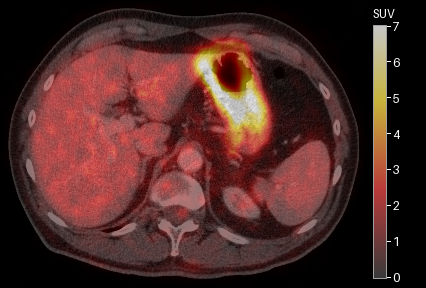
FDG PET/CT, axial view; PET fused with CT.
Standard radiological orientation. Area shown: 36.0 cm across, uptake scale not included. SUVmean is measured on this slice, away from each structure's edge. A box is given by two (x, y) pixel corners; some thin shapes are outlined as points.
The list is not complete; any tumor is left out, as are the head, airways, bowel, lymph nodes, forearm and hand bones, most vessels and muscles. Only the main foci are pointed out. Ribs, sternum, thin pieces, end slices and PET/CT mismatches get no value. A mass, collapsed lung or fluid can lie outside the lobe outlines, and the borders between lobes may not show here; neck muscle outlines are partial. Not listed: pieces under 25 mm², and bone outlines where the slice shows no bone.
The slice passes through the abdomen.
[{"structure": "right adrenal gland", "location": "(138, 156)-(151, 182)"}, {"structure": "left kidney", "location": "(223, 188)-(257, 218)", "uptake": "SUVmean about 1.4, below the liver"}, {"structure": "liver", "location": "(31, 45)-(217, 227)", "uptake": "SUVmean about 1.9"}, {"structure": "spleen", "location": "(252, 140)-(328, 225)", "uptake": "SUVmean about 1.5, below the liver"}, {"structure": "stomach", "location": "(208, 51)-(271, 155)", "uptake": "SUVmean about 4.6; within 1 cm of its outline or inside it: peak over SUV 7, where the scale ends"}, {"structure": "aorta", "location": "(177, 148)-(202, 170)", "uptake": "SUVmean about 1.7, similar to the liver"}, {"structure": "inferior vena cava", "location": "(135, 139)-(165, 155)", "uptake": "SUVmean about 1.8, similar to the liver"}, {"structure": "portal and splenic vein", "location": "(88, 112)-(136, 138)", "uptake": "SUVmean about 1.5, below the liver"}, {"structure": "left deep back muscles", "location": "(181, 233)-(268, 264)", "uptake": "SUVmean about 0.5"}, {"structure": "right deep back muscles", "location": "(88, 231)-(167, 259)", "uptake": "SUVmean about 0.6"}, {"structure": "vertebra", "location": "(151, 176)-(204, 210) and outline (163, 220) (175, 228) (186, 222) (193, 222) (196, 225) (193, 230) (185, 230) (180, 234) (177, 255) (171, 253) (171, 236) (164, 228) (160, 228)", "uptake": "SUVmean about 0.9"}, {"structure": "right ribs", "location": "(44, 76)-(53, 90) and (29, 111)-(34, 125) and (28, 160)-(34, 181) and (49, 214)-(67, 227) and (112, 223)-(134, 235)"}, {"structure": "left ribs", "location": "(320, 83)-(328, 98) and (334, 120)-(339, 135) and (332, 166)-(341, 184) and (297, 220)-(314, 233) and (217, 227)-(245, 242)"}]